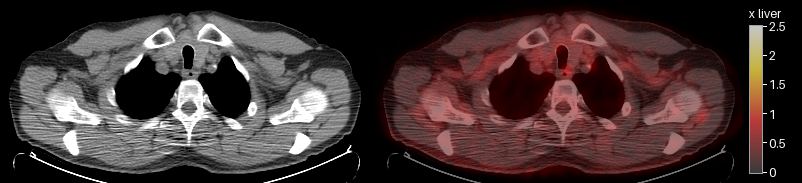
FDG PET/CT, transverse slice; CT on the left, PET fused with CT on the right.
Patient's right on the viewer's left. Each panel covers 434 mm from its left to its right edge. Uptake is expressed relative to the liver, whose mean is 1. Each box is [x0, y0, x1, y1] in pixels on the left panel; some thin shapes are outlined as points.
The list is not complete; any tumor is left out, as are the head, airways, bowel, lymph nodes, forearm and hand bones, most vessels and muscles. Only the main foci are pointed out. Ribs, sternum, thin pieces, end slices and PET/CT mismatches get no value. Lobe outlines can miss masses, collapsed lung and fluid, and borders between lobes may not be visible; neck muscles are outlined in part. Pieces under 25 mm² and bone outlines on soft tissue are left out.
Lower neck and top of the chest.
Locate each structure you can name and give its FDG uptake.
Structures:
- Left upper lobe: [199, 58, 249, 117]; mean uptake 0.2 times the liver's
- Right upper lobe: [116, 59, 180, 118]; mean uptake 0.2 times the liver's
- Left thyroid lobe: [188, 37, 207, 66]
- Right thyroid lobe: [166, 37, 187, 58]
- Left deep back muscles: [194, 120, 216, 143]; mean uptake 0.3 times the liver's
- Right deep back muscles: [159, 120, 184, 142]; mean uptake 0.3 times the liver's
- Left clavicle: [198, 24, 233, 49]; mean uptake 0.4 times the liver's
- Right clavicle: [142, 29, 173, 51]; mean uptake 0.4 times the liver's
- Left humerus: [296, 86, 328, 118]; mean uptake 0.3 times the liver's
- Right humerus: [46, 90, 74, 116]
- Left scapula: [270, 100, 311, 124] and [290, 133, 312, 153]; mean uptake 0.4 times the liver's
- Right scapula: [57, 100, 101, 124] and [62, 130, 77, 153]; mean uptake 0.4 times the liver's
- Vertebrae (parts of two levels): [180, 80, 202, 93] and outline 180,92 186,96 200,94 203,108 215,117 199,118 190,130 188,144 186,128 172,113 178,108
- Right ribs: outline 143,44 146,48 137,65 128,72 125,72 128,63 and [109, 90, 115, 105] and [116, 115, 131, 123] and [142, 119, 158, 128]
- Left ribs: [234, 60, 248, 79] and [247, 102, 257, 115] and [225, 118, 241, 128]